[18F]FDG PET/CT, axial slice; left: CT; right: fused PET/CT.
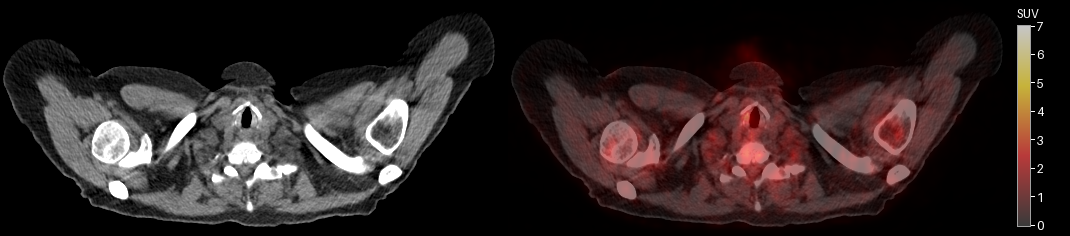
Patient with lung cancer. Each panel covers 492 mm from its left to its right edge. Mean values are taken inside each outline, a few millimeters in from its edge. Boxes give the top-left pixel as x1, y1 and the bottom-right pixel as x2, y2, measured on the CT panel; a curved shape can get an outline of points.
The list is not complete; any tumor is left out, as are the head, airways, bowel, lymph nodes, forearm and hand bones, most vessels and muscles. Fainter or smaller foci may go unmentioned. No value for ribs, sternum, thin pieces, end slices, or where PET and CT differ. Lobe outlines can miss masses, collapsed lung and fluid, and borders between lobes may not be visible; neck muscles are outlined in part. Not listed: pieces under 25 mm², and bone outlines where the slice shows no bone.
Lower neck and top of the chest.
Structures:
Left lobe of the thyroid: x1=260 y1=124 x2=265 y2=132
Left paraspinal muscles: x1=254 y1=180 x2=282 y2=205; mean SUV 1.1
Right paraspinal muscles: x1=215 y1=180 x2=242 y2=203; mean SUV 0.9
Left clavicle: outline 306,125 346,155 370,154 374,159 370,168 359,172 336,164 308,138 304,130; mean SUV 0.8
Right clavicle: outline 193,113 196,116 193,124 166,151 177,126; mean SUV 0.8
Left humerus: x1=365 y1=99 x2=408 y2=154; mean SUV 1.4
Right humerus: x1=91 y1=121 x2=129 y2=164; mean SUV 1.3
Left scapula: x1=379 y1=164 x2=400 y2=184; mean SUV 0.9
Right scapula: x1=115 y1=137 x2=151 y2=168 and x1=109 y1=180 x2=127 y2=198; mean SUV 1.2
Vertebrae (parts of two levels): x1=229 y1=143 x2=260 y2=162 and x1=212 y1=155 x2=222 y2=162 and x1=255 y1=164 x2=280 y2=179 and x1=224 y1=167 x2=236 y2=174 and x1=228 y1=167 x2=236 y2=173 and x1=212 y1=175 x2=222 y2=182; mean SUV 2.4
Left rib: x1=278 y1=165 x2=296 y2=173